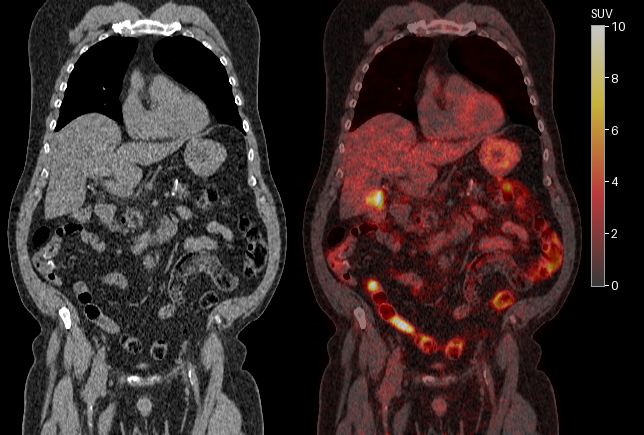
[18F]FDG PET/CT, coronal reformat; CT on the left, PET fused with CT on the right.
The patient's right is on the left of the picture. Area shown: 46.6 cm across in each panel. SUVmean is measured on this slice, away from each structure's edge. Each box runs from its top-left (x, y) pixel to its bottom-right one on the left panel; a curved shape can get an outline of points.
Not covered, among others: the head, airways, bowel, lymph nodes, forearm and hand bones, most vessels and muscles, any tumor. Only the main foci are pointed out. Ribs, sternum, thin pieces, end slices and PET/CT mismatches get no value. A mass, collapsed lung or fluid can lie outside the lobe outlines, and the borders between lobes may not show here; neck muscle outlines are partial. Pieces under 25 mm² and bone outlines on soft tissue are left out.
The plane lies in the middle of the trunk.
| Structure | Location | Uptake |
|---|---|---|
| liver | (43, 114) to (183, 218) and (96, 197) to (100, 201) | mean SUV 2.2 away from the focus |
| lower lobe of the left lung | (233, 124) to (244, 132) | - |
| lower lobe of the right lung | (56, 120) to (70, 128) | - |
| middle lobe of the right lung | (57, 77) to (120, 121) | mean SUV 0.4, well below the liver |
| upper lobe of the left lung | (154, 36) to (241, 125) | mean SUV 0.4, well below the liver |
| upper lobe of the right lung | (70, 37) to (136, 85) | mean SUV 0.4, well below the liver |
| pancreas | (123, 208) to (141, 231) and (176, 184) to (189, 200) | mean SUV 1.5, below the liver |
| stomach with its contents | (184, 137) to (225, 175) | mean SUV 3.5; within 1 cm of its outline or inside it: SUV up to 5.7 here |
| heart muscle | (163, 92) to (209, 134) | mean SUV 2.8, above the liver |
| right atrium | (121, 92) to (150, 140) | mean SUV 1.2, below the liver |
| left ventricle | (176, 99) to (204, 128) | mean SUV 1.9, similar to the liver |
| right ventricle | (146, 82) to (181, 136) | mean SUV 1.6, below the liver |
| aorta | (130, 69) to (144, 91) and (143, 255) to (154, 271) | - |
| left external iliac or femoral artery | (186, 360) to (197, 385) | - |
| right external iliac or femoral artery | outline (102, 345) (105, 347) (105, 350) (98, 367) (96, 381) (90, 387) (88, 379) (92, 374) (93, 360) | mean SUV 1.6, below the liver |
| left femoral vein | (182, 369) to (186, 381) | - |
| right external iliac or femoral vein | (97, 356) to (108, 387) | mean SUV 1.3, below the liver |
| portal or splenic vein | (100, 178) to (129, 196) and (165, 191) to (172, 196) | mean SUV 1.8, below the liver |
| pulmonary artery | (151, 75) to (167, 85) | - |
| left iliopsoas muscle | (201, 332) to (210, 368) | - |
| right iliopsoas muscle | (71, 328) to (93, 378) | mean SUV 0.9 |
| left iliac bone | (215, 313) to (220, 323) | - |
| left pubic bone near the pubic tubercle | (149, 377) to (158, 380) | - |
| right iliac bone | (59, 306) to (70, 327) | mean SUV 0.9 |
| right pubic bone near the pubic tubercle | (127, 375) to (138, 381) | - |
| sternum | (129, 19) to (165, 33) | - |
| right ribs | (112, 22) to (122, 33) and (98, 34) to (106, 40) and (79, 47) to (87, 53) and (67, 64) to (73, 72) and (59, 82) to (65, 89) and (55, 99) to (61, 106) and (50, 120) to (55, 128) and (45, 142) to (48, 151) and (41, 169) to (46, 175) | - |
| left ribs | (174, 22) to (180, 29) and (184, 30) to (193, 36) and (203, 41) to (211, 48) and (220, 56) to (225, 65) and (229, 77) to (234, 85) and (235, 96) to (240, 104) and (243, 120) to (247, 130) and (248, 148) to (252, 158) and (251, 176) to (255, 185) | - |
There is a focus of increased uptake at the edge of the liver (peak above the display maximum of SUV 10), at (70, 189) to (89, 209).
There is increased uptake outside the named organs at (250, 247) to (264, 273), (93, 315) to (120, 335), (196, 292) to (216, 308), (71, 279) to (82, 291) and (207, 182) to (217, 192) (brightest of these: peak above the display maximum of SUV 10). Uptake is also increased at (151, 339) to (167, 351) (SUV up to 5.6 here).